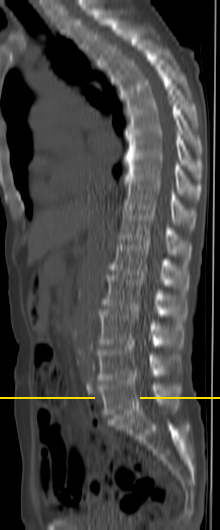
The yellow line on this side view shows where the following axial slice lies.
The line runs through the body of L5.
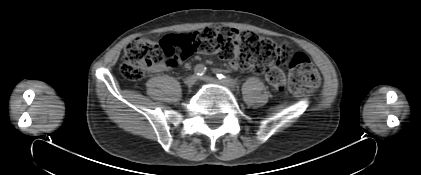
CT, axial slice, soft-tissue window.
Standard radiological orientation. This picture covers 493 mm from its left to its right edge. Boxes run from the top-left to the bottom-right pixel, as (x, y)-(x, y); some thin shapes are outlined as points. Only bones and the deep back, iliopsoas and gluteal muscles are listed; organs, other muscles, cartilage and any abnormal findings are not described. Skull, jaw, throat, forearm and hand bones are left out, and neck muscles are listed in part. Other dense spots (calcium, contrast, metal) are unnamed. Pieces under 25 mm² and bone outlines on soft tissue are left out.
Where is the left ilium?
Outline (301, 101) (307, 103) (302, 113) (283, 123) (265, 140) (260, 138) (264, 121).
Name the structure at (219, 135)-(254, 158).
Left deep back muscles.
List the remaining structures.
Right deep back muscles: (174, 135)-(207, 159)
L5 vertebra: (188, 85)-(248, 118) and outline (227, 118) (235, 132) (228, 131) (219, 135) (214, 141) (213, 149) (211, 139) (205, 133) (189, 132) (197, 121) (201, 121) (204, 126) (214, 131) (221, 127)
Right gluteus medius: outline (101, 89) (142, 117) (150, 125) (154, 136) (148, 138) (130, 131) (110, 117) (99, 98)
Right iliopsoas: (120, 76)-(180, 107)
Right ilium: outline (101, 67) (109, 72) (123, 97) (147, 109) (160, 109) (171, 138) (168, 150) (158, 141) (148, 119) (115, 97) (96, 76) (96, 69)
Sacrum: (164, 111)-(180, 124)
Left psoas: (241, 79)-(267, 106)